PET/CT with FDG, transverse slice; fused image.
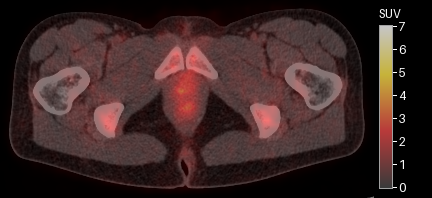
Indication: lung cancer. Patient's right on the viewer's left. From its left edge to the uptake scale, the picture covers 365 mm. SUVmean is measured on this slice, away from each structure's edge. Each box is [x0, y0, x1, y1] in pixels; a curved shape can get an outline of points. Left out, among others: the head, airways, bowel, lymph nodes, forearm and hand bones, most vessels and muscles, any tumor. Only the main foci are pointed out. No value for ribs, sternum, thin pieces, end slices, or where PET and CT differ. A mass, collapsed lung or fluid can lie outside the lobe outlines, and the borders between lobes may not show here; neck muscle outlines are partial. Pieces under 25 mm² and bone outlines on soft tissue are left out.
Pelvis.
| Structure | Location | Uptake |
|---|---|---|
| left gluteus maximus | [206, 108, 342, 166] | SUVmean 0.4 |
| right gluteus maximus | [34, 113, 164, 163] | SUVmean 0.4 |
| left iliopsoas | [268, 39, 296, 61] | SUVmean 0.6 |
| right iliopsoas | [76, 40, 105, 66] | SUVmean 0.6 |
| left ischium | [249, 103, 279, 138] | SUVmean 1.7 |
| left pubic bone | [186, 45, 216, 81] | SUVmean 1.7 |
| right ischium | [94, 103, 122, 136] | SUVmean 1.7 |
| right pubic bone | [154, 45, 182, 79] | SUVmean 1.9 |
| left femur | [284, 62, 341, 109] | SUVmean 0.5 |
| right femur | [33, 66, 89, 114] | SUVmean 0.5 |